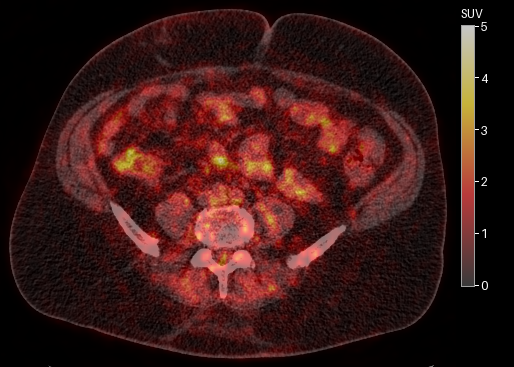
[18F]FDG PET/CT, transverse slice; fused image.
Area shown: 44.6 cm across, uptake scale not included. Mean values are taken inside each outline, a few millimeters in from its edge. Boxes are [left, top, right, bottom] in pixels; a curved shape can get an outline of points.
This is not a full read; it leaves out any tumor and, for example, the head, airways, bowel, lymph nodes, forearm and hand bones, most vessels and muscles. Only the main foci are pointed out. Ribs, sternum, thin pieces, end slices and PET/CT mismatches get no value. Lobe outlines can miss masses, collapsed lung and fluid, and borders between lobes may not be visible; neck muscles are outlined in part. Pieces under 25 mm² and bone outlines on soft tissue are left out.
Level of the iliac crests.
[{"structure": "left common iliac artery", "location": "[229, 188, 244, 201]"}, {"structure": "right common iliac artery", "location": "[213, 182, 224, 195]"}, {"structure": "left common iliac vein", "location": "[216, 194, 227, 202]"}, {"structure": "right common iliac vein", "location": "[200, 193, 213, 202]"}, {"structure": "left deep back muscles", "location": "[231, 265, 288, 309]", "uptake": "SUVmean 1.4"}, {"structure": "right deep back muscles", "location": "[154, 257, 215, 306]", "uptake": "SUVmean 1.4"}, {"structure": "left psoas", "location": "[256, 199, 292, 241]", "uptake": "SUVmean 1.5"}, {"structure": "right psoas", "location": "[157, 194, 192, 236]", "uptake": "SUVmean 1.1"}, {"structure": "left ilium", "location": "outline 339,225 345,225 344,230 321,255 302,267 289,267 291,256 301,253", "uptake": "SUVmean 1.2"}, {"structure": "right ilium", "location": "outline 109,200 121,206 143,233 156,240 158,256 143,252 125,232 112,212", "uptake": "SUVmean 1.0"}, {"structure": "vertebrae (parts of two levels)", "location": "[194, 205, 253, 247] and [191, 250, 210, 265] and [234, 250, 255, 267] and outline 205,256 210,256 220,266 227,265 234,257 245,263 245,267 236,267 225,276 227,290 224,296 220,296 219,276 205,265 197,264", "uptake": "SUVmean 1.7"}]